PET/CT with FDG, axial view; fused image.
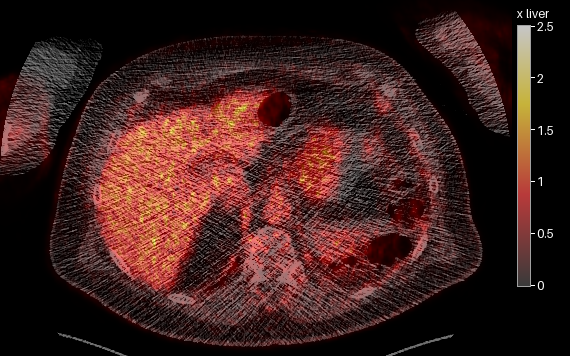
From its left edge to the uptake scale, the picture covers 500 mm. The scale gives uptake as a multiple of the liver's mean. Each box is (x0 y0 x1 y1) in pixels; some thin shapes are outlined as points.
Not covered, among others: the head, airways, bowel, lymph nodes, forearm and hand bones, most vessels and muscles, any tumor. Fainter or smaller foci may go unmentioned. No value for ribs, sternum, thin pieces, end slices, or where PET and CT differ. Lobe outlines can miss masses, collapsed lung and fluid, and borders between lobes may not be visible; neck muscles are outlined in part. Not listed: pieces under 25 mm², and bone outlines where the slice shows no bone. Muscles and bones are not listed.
Abdomen.
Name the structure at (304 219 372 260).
Spleen, mean uptake 0.6 times the liver's.
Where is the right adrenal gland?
At (219 201 232 215).
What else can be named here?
Portal and splenic vein: (199 159 220 172) and (216 141 225 149)
Inferior vena cava: (221 178 251 200); mean uptake 0.7 times the liver's
Stomach: (307 130 380 205) and (258 92 294 139); mean uptake 0.4 times the liver's
Aorta: (262 195 291 223); mean uptake 0.8 times the liver's
Right lower lobe: (207 278 225 289) and (227 259 237 274)
Liver: (103 89 272 286); mean uptake on this slice 1.0 times the whole liver's mean